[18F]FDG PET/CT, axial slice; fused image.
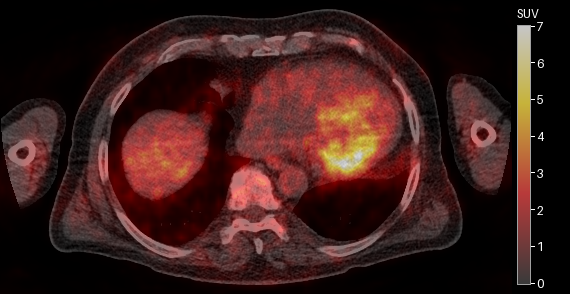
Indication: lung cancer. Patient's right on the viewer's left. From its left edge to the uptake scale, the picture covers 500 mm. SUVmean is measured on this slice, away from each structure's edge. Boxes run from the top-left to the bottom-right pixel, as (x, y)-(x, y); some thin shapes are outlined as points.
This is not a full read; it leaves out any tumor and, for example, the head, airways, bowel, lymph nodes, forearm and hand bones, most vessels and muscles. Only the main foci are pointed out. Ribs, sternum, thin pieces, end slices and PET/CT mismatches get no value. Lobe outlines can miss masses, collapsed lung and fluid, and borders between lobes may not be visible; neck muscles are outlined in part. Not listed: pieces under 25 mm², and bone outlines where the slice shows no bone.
Level of the lung bases and upper abdomen.
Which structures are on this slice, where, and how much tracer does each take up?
Liver, (123, 112)-(203, 194), SUVmean about 2.4. Left lower lobe, (294, 180)-(396, 241), SUVmean about 0.5, well below the liver. The right lower lobe is at (109, 86)-(245, 244), SUVmean about 0.8, well below the liver. Right middle lobe (138, 58)-(233, 105): SUVmean about 0.4, well below the liver. The left upper lobe is at (383, 172)-(407, 204). Myocardium, outline (360, 97) (393, 98) (402, 120) (399, 139) (385, 156) (362, 173) (351, 177) (331, 176) (321, 168) (321, 160) (331, 165) (354, 162) (391, 130) (388, 109) (371, 105) (331, 125) (317, 142) (314, 141) (312, 129) (318, 117), SUVmean about 3.2, above the liver. Right atrium (246, 78)-(310, 148): SUVmean about 1.3, below the liver. Left ventricle, (317, 106)-(391, 164), SUVmean about 3.5, above the liver. Right ventricle, (289, 63)-(390, 124), SUVmean about 1.7, below the liver. Aorta (277, 166)-(307, 198): SUVmean about 1.6, below the liver. The inferior vena cava is at (237, 132)-(282, 154), SUVmean about 1.2, below the liver. The left deep back muscles are at (263, 234)-(308, 262), SUVmean about 0.5. Right deep back muscles, (206, 234)-(250, 262), SUVmean about 0.8. Left humerus, (471, 120)-(495, 146), SUVmean about 1.1. Right humerus (8, 140)-(35, 165): SUVmean about 1.0. The sternum is at (251, 40)-(279, 55). Vertebrae (parts of two levels), (232, 171)-(276, 210) and (220, 219)-(288, 242) and (254, 237)-(262, 253), SUVmean about 2.1. The right ribs are at (158, 45)-(174, 62) and (111, 85)-(130, 114) and (98, 142)-(108, 184) and outline (117, 211) (154, 242) (186, 251) (191, 249) (190, 253) (171, 258) (146, 247) (124, 227). Left ribs: (358, 46)-(362, 53) and (403, 91)-(417, 144) and (401, 165)-(417, 211) and outline (375, 235) (377, 235) (376, 238) (370, 244) (348, 254) (337, 256) (318, 250) (320, 246) (351, 245).